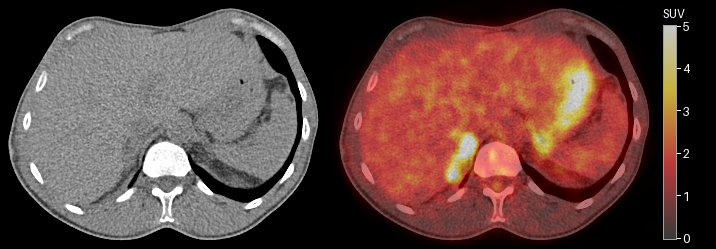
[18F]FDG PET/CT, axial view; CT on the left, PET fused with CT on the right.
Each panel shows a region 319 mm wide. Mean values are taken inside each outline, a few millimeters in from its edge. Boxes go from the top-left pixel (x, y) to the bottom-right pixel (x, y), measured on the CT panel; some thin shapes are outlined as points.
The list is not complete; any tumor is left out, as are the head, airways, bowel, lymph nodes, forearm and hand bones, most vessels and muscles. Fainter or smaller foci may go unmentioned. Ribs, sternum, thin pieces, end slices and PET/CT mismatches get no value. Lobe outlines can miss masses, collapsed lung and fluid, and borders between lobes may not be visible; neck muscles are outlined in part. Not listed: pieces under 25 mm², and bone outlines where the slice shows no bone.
Level of the lung bases and upper abdomen.
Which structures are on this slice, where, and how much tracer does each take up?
| Structure | Location | Uptake |
|---|---|---|
| right adrenal gland | (126, 139) to (136, 167) | overlapped by the focus |
| liver | (32, 32) to (257, 202) | SUVmean 2.0 |
| left lower lobe | outline (272, 45) (282, 52) (296, 82) (300, 96) (302, 127) (299, 141) (283, 175) (262, 195) (251, 201) (240, 201) (213, 191) (193, 170) (192, 163) (215, 182) (238, 191) (260, 188) (273, 179) (286, 164) (297, 141) (297, 99) (292, 91) (289, 77) (277, 70) (267, 58) (263, 46) | - |
| left upper lobe | (258, 37) to (273, 45) | - |
| spleen | (213, 94) to (296, 176) | SUVmean 1.8, similar to the liver |
| stomach | (200, 74) to (265, 139) | SUVmean 3.7; in or next to it: peak above SUV 5, the top of the scale |
| aorta | (166, 120) to (191, 141) | SUVmean 1.7, similar to the liver |
| inferior vena cava | (138, 120) to (154, 133) | - |
| left deep back muscles | (175, 194) to (243, 230) | SUVmean 0.8 |
| right deep back muscles | (92, 197) to (159, 228) | SUVmean 0.8 |
| vertebra | (142, 142) to (190, 177) and (153, 188) to (181, 221) | SUVmean 1.8 |
| right ribs | (36, 71) to (46, 90) and (24, 112) to (29, 128) and (30, 163) to (42, 182) and (117, 189) to (134, 201) and (66, 205) to (80, 213) | - |
| left ribs | (298, 82) to (305, 99) and (303, 119) to (308, 138) and (281, 163) to (293, 181) and (197, 182) to (212, 195) and (246, 199) to (262, 207) | - |
A focus of increased uptake lies at the edge of the right adrenal gland, at (117, 134) to (144, 180); peak above SUV 5, the top of the scale.
There is also increased uptake at (205, 135) to (215, 144) (peak SUV 4.6 in this picture).